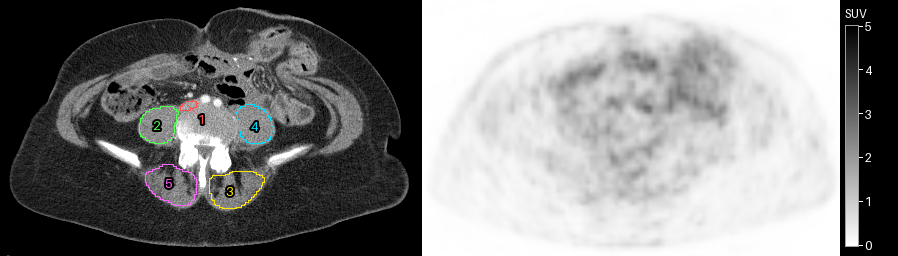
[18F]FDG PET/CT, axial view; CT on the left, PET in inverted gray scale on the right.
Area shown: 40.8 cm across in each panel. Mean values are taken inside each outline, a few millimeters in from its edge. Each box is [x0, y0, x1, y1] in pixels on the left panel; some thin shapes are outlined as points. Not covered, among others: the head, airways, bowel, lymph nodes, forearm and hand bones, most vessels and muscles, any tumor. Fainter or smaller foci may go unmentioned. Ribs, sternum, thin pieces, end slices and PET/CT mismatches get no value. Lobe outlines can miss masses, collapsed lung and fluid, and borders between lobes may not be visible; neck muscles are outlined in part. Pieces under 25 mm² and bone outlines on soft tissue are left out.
Level of the iliac crests.
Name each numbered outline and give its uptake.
1: right common iliac vein
2: right psoas, SUVmean 1.2
3: left deep back muscles, SUVmean 0.9
4: left psoas, SUVmean 1.1
5: right deep back muscles, SUVmean 0.9
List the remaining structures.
Left common iliac artery: [214, 98, 222, 107]
Right common iliac artery: [199, 95, 210, 102]
Left ilium: outline 300,146 308,147 290,159 274,165 273,168 269,167 266,162 272,155 281,154
Right ilium: outline 97,140 113,144 117,148 136,155 139,167 132,167 130,163 109,153 98,145
Vertebrae (parts of two levels): [177, 126, 230, 170] and [188, 157, 196, 163] and [199, 157, 207, 187] and [211, 158, 224, 171]; SUVmean 1.4